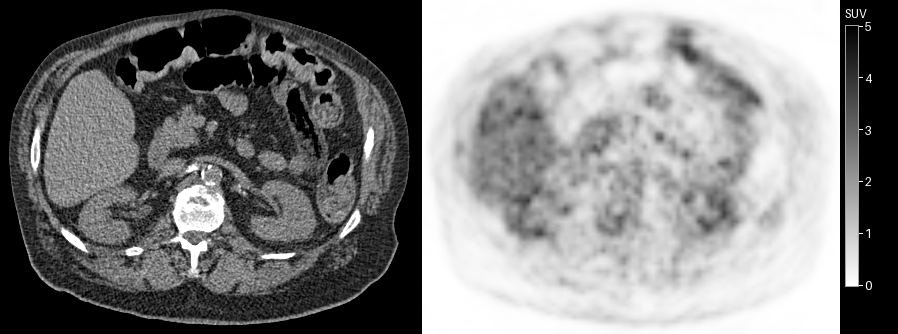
PET/CT with FDG, axial slice; CT on the left, PET in inverted gray scale on the right.
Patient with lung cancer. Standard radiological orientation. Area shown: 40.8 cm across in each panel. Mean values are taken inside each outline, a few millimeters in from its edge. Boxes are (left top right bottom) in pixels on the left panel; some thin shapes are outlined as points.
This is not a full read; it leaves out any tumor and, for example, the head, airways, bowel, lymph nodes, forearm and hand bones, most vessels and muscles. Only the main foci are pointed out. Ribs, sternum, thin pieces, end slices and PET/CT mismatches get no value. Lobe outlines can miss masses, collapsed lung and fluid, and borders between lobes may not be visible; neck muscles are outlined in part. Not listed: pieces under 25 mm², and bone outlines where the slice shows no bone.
Abdominal level.
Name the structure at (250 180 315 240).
Left kidney, SUVmean 2.4, similar to the liver.
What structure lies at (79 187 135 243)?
Right kidney, SUVmean 2.6, similar to the liver.
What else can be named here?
Right ribs: (31 127 40 168) and (62 227 86 251) and (125 247 141 254)
Left psoas: (225 215 234 232)
Vertebra: (173 187 219 231) and outline 175,238 181,238 191,246 197,246 199,243 206,244 206,249 198,253 197,266 195,267 197,271 191,272 190,250 182,248 180,240 171,240; SUVmean 2.2
Left deep back muscles: (201 249 280 291); SUVmean 0.9
Pancreas: (164 110 197 148); SUVmean 2.2, similar to the liver
Inferior vena cava: (162 158 184 174); SUVmean 1.5, below the liver
Liver: (44 70 138 206); SUVmean 2.4
Left ribs: (365 136 372 155) and (341 209 360 236) and (264 253 294 257)
Right psoas: (156 213 169 231)
Right deep back muscles: (102 249 187 288); SUVmean 0.8
Aorta: (201 164 221 183); SUVmean 1.9, below the liver